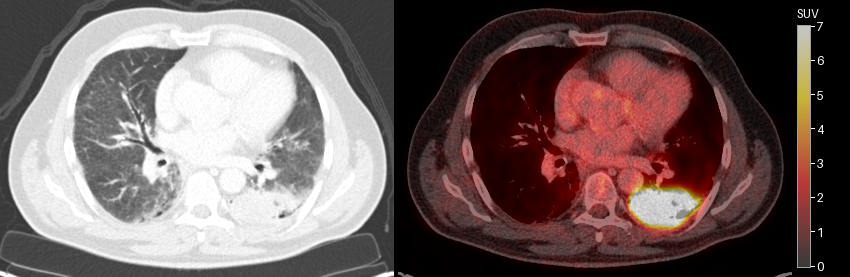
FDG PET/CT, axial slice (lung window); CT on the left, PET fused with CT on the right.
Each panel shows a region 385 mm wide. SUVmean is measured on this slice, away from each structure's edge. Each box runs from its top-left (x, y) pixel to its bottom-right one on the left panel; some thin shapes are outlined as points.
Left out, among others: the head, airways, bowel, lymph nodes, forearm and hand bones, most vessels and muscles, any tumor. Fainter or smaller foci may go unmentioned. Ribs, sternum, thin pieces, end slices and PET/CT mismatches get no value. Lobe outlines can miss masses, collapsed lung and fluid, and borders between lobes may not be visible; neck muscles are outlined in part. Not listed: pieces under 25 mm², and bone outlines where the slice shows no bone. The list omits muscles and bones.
Chest.
| Structure | Location | Uptake |
|---|---|---|
| left lower lobe | (269, 165) to (312, 190) | - |
| right lower lobe | (84, 158) to (180, 222) | SUVmean about 0.9 |
| right middle lobe | (73, 48) to (181, 168) | SUVmean about 0.8 |
| left upper lobe | (259, 62) to (325, 174) | SUVmean about 0.8 |
| right upper lobe | (164, 48) to (186, 54) | - |
| myocardium | (225, 71) to (292, 139) | SUVmean about 1.6 |
| left atrium | (173, 123) to (240, 164) | SUVmean about 2.0 |
| right atrium | (155, 68) to (181, 117) | SUVmean about 1.9 |
| left ventricle | (224, 80) to (280, 130) | SUVmean about 1.9 |
| right ventricle | (198, 51) to (263, 93) | SUVmean about 1.5 |
| aorta | (175, 80) to (218, 122) and (219, 168) to (244, 193) | SUVmean about 2.1 |
An area of increased uptake lies in the chest, left of the midline, next to a left rib and the aorta, covering (230, 183) to (305, 228); peak over SUV 7, where the scale ends.